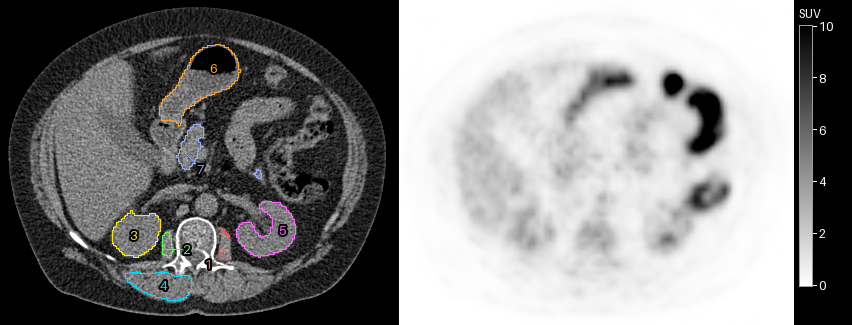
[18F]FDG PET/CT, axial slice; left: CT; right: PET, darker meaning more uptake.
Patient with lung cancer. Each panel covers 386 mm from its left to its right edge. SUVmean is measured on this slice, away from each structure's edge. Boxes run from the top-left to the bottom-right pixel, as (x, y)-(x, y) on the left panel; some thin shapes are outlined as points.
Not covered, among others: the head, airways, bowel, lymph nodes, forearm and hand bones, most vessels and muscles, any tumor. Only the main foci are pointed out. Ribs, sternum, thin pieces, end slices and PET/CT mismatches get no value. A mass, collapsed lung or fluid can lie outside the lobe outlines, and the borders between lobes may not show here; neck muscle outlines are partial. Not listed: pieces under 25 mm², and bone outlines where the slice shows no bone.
The slice passes through the abdomen.
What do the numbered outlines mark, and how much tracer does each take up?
1: left psoas
2: right psoas
3: right kidney, SUVmean 2.6, above the liver
4: right deep back muscles, SUVmean 0.7
5: left kidney, SUVmean 2.6, above the liver
6: stomach, SUVmean 3.8; in or next to it: peak SUV 9.6 in this picture
7: pancreas, SUVmean 1.5, below the liver
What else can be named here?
Gallbladder: (101, 110)-(152, 161); SUVmean 1.1, below the liver
Liver: (53, 61)-(152, 240) and (155, 49)-(175, 55); SUVmean 1.9
Aorta: (195, 193)-(217, 215); SUVmean 1.9, similar to the liver
Inferior vena cava: (169, 184)-(189, 194)
Portal and splenic vein: (198, 149)-(206, 158)
Left deep back muscles: (201, 270)-(266, 300); SUVmean 0.7
Vertebra: (162, 218)-(232, 272); SUVmean 2.8
Right rib: (70, 230)-(86, 246)
Increased uptake in or close to the left kidney lies at (261, 234)-(276, 244); peak SUV 5.8 in this picture.
Further areas of uptake in the abdomen or pelvis: (262, 71)-(325, 155) and (286, 181)-(330, 211); highest among them: peak above SUV 10, the top of the scale.